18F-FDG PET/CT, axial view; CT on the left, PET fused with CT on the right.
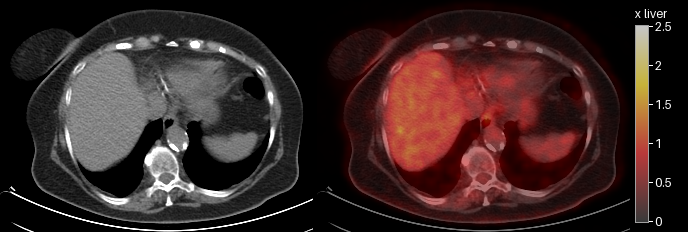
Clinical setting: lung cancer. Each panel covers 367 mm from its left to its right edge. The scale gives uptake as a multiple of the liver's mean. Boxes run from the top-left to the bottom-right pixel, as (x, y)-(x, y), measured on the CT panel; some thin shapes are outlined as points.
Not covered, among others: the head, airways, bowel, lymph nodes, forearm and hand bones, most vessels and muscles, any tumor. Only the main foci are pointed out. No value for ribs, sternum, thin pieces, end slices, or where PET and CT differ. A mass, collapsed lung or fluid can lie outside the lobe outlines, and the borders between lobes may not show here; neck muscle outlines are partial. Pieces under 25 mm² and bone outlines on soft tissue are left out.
Level of the lung bases and upper abdomen.
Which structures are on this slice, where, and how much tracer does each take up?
[{"structure": "liver", "location": "(69, 52)-(146, 170)", "uptake": "mean uptake on this slice 1.0 times the whole liver's mean"}, {"structure": "left lower lobe", "location": "outline (193, 121) (199, 124) (201, 147) (211, 158) (221, 163) (246, 160) (268, 139) (258, 164) (245, 178) (227, 187) (211, 189) (197, 184) (187, 173) (183, 162) (191, 143) (187, 132) (188, 125)", "uptake": "mean uptake 0.3 times the liver's"}, {"structure": "right lower lobe", "location": "outline (157, 120) (161, 121) (160, 134) (147, 148) (142, 158) (141, 178) (131, 192) (118, 196) (105, 191) (83, 173) (82, 168) (89, 172) (106, 172) (122, 165) (136, 150) (147, 126)", "uptake": "mean uptake 0.3 times the liver's"}, {"structure": "spleen", "location": "(203, 133)-(256, 160)", "uptake": "mean uptake 0.7 times the liver's"}, {"structure": "stomach", "location": "(205, 110)-(217, 123)"}, {"structure": "myocardium", "location": "(186, 66)-(227, 112)"}, {"structure": "right ventricle", "location": "(159, 60)-(216, 93)", "uptake": "mean uptake 0.6 times the liver's"}, {"structure": "aorta", "location": "(166, 126)-(188, 148)", "uptake": "mean uptake 0.7 times the liver's"}, {"structure": "inferior vena cava", "location": "(147, 93)-(165, 119)", "uptake": "mean uptake 0.7 times the liver's"}, {"structure": "left deep back muscles", "location": "(172, 190)-(199, 201)"}, {"structure": "right deep back muscles", "location": "(133, 192)-(164, 208)", "uptake": "mean uptake 0.5 times the liver's"}, {"structure": "vertebrae (parts of two levels)", "location": "(146, 148)-(190, 196) and (166, 197)-(171, 205)", "uptake": "mean uptake 0.5 times the liver's"}, {"structure": "right ribs", "location": "(73, 63)-(84, 74) and (66, 88)-(70, 104) and (65, 129)-(73, 159) and (100, 195)-(129, 203)"}, {"structure": "left ribs", "location": "(257, 66)-(265, 76) and (268, 92)-(272, 104) and (268, 127)-(274, 148) and (187, 183)-(230, 196)"}]